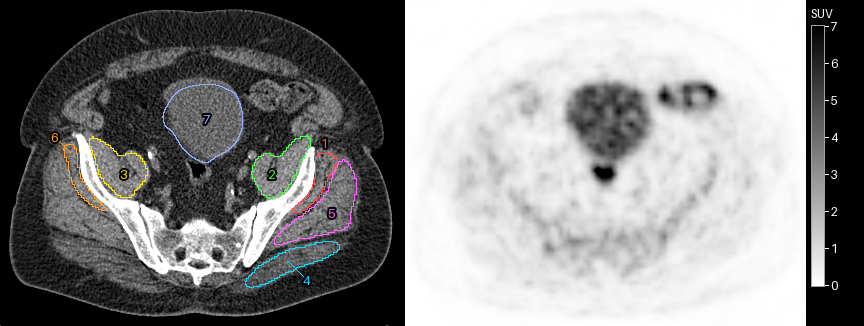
FDG PET/CT, axial view; left: CT; right: PET, darker meaning more uptake.
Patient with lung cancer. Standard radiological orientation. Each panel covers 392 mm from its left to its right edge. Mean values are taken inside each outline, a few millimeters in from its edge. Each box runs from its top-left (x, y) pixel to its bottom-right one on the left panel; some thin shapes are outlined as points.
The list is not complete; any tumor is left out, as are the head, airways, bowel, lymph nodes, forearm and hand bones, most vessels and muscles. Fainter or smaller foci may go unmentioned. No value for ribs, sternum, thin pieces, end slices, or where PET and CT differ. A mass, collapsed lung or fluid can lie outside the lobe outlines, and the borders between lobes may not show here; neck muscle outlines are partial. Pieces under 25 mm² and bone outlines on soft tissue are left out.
Pelvic level.
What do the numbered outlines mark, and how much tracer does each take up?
1: left gluteus minimus, mean SUV 0.6
2: left iliopsoas muscle, mean SUV 0.7
3: right iliopsoas muscle, mean SUV 0.8
4: left gluteus maximus, mean SUV 0.6
5: left gluteus medius, mean SUV 0.8
6: right gluteus minimus, mean SUV 0.9
7: bladder, SUV up to 6.6 here
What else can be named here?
Left iliac artery: (248, 150) to (256, 160)
Right iliac artery: (148, 145) to (156, 157)
Left iliac vein: (237, 165) to (248, 178)
Right iliac vein: (149, 156) to (159, 169)
Left paraspinal muscles: (209, 275) to (228, 284)
Right paraspinal muscles: (168, 272) to (191, 284); mean SUV 0.9
Right gluteus maximus: (49, 235) to (150, 289); mean SUV 0.7
Right gluteus medius: (43, 151) to (127, 244); mean SUV 0.9
Left iliac bone: outline (312, 147) (314, 169) (310, 189) (277, 222) (256, 260) (245, 266) (243, 259) (251, 241) (258, 204) (281, 196) (291, 186) (306, 151); mean SUV 1.8
Right iliac bone: outline (77, 135) (83, 136) (90, 148) (99, 180) (120, 198) (136, 202) (154, 254) (162, 265) (159, 271) (138, 257) (128, 231) (114, 211) (84, 181); mean SUV 1.8
Sacrum: (141, 207) to (254, 284); mean SUV 1.9
There is increased uptake at (277, 84) to (310, 106), (187, 163) to (210, 182) and (254, 87) to (268, 103) (highest among them: peak above the display maximum of SUV 7).